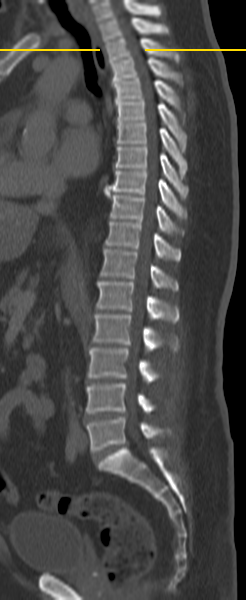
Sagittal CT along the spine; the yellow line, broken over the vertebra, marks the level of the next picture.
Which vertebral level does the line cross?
The line crosses the T3 vertebral body.
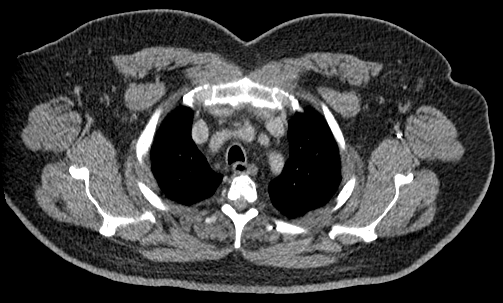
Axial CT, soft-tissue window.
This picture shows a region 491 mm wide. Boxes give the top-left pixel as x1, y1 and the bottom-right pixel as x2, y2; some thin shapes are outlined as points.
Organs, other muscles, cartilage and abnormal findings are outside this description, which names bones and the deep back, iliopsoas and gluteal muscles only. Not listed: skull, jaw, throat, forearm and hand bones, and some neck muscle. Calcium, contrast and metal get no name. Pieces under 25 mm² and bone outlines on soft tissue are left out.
[{"structure": "T3 vertebra", "location": "x1=228 y1=176 x2=256 y2=201 and outline 224,205 230,207 237,214 245,214 248,211 257,213 240,228 237,241 239,246 235,246 237,228 231,217 221,209"}, {"structure": "left 1st rib", "location": "x1=286 y1=93 x2=300 y2=110"}, {"structure": "left 2nd rib", "location": "x1=324 y1=107 x2=344 y2=147"}, {"structure": "left 3rd rib", "location": "x1=334 y1=181 x2=353 y2=209"}, {"structure": "left 4th rib", "location": "x1=275 y1=221 x2=302 y2=232"}, {"structure": "right 1st rib", "location": "x1=183 y1=88 x2=197 y2=106"}, {"structure": "right 2nd rib", "location": "x1=137 y1=113 x2=157 y2=160"}, {"structure": "right 3rd rib", "location": "x1=140 y1=184 x2=165 y2=209"}, {"structure": "sternum", "location": "x1=211 y1=77 x2=273 y2=106"}, {"structure": "left scapula", "location": "outline 397,174 411,174 412,179 399,187 396,200 376,224 373,239 366,241 345,232 332,234 334,225 360,228 377,219 395,195"}, {"structure": "right scapula", "location": "outline 73,166 87,169 89,192 106,213 134,219 148,212 152,219 121,224 112,234 103,234 100,231 102,216 88,197 85,183 71,175"}, {"structure": "left deep back muscles", "location": "x1=244 y1=219 x2=276 y2=247"}, {"structure": "right deep back muscles", "location": "x1=195 y1=216 x2=234 y2=244"}]